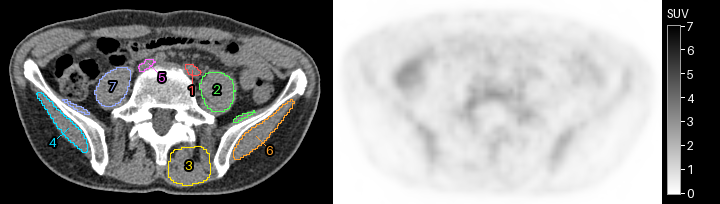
[18F]FDG PET/CT, transverse slice; left: CT; right: PET, darker meaning more uptake.
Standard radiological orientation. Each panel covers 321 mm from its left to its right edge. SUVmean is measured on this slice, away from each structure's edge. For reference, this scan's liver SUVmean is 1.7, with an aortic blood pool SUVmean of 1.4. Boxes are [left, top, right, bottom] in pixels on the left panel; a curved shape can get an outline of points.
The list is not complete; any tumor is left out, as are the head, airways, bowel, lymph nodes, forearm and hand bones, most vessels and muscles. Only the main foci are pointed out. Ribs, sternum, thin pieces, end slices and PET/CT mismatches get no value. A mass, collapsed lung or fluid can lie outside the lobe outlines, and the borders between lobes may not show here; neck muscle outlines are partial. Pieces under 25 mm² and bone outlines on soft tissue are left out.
The slice passes through the pelvis.
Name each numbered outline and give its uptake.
1: left iliac artery
2: left psoas and iliacus, mean SUV 0.8
3: left paraspinal muscles, mean SUV 0.6
4: right gluteus medius, mean SUV 0.5
5: right iliac vein
6: left gluteus medius, mean SUV 0.5
7: right psoas and iliacus, mean SUV 0.7
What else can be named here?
Liver: [78, 44, 89, 52]
Right iliac artery: [154, 52, 164, 62]
Left iliac vein: [161, 63, 175, 66]
Right paraspinal muscles: [111, 133, 153, 182]; mean SUV 0.7
Left iliac bone: outline 296,69 301,69 306,76 303,92 291,95 272,114 241,133 230,150 226,171 218,177 214,156 222,136 230,127 269,109 284,92 291,73; mean SUV 1.4
Right iliac bone: outline 27,59 36,64 44,83 57,98 103,129 107,163 101,174 91,163 93,156 84,130 25,77; mean SUV 1.5
Vertebra: [113, 69, 213, 126] and [137, 123, 187, 165]; mean SUV 1.8